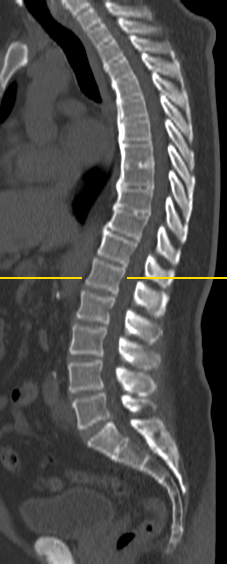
Sagittal CT along the spine; the yellow line, broken over the vertebra, marks the level of the next picture.
Level: L1.
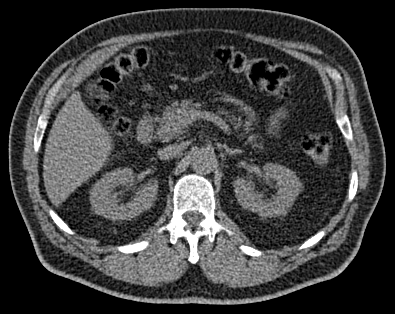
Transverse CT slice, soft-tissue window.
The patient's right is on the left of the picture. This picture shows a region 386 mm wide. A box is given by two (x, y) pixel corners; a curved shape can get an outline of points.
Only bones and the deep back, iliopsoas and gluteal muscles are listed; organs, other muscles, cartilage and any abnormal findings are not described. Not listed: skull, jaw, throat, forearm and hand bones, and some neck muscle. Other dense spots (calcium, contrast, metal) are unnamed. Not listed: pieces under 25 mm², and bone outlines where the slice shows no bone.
The part of T12 is at (178, 229)-(205, 262). L1 vertebra: (160, 174)-(223, 242). Left 9th rib: (337, 117)-(351, 137). Left 10th rib: (351, 171)-(356, 197). Left 11th rib: (301, 231)-(323, 247). The left 12th rib is at (241, 246)-(260, 254). Right 10th rib at (35, 117)-(45, 150). Right 11th rib: (50, 209)-(69, 231). The right 12th rib is at (118, 242)-(145, 251). Left deep back muscles: (200, 235)-(274, 284). Right deep back muscles at (106, 238)-(185, 282).